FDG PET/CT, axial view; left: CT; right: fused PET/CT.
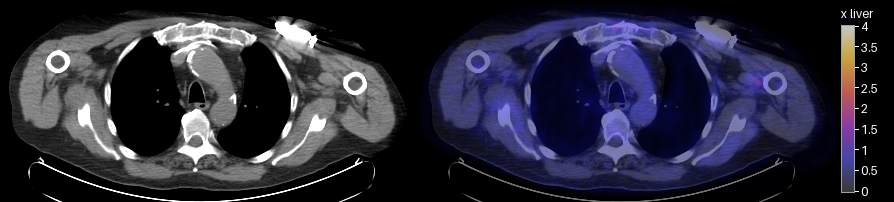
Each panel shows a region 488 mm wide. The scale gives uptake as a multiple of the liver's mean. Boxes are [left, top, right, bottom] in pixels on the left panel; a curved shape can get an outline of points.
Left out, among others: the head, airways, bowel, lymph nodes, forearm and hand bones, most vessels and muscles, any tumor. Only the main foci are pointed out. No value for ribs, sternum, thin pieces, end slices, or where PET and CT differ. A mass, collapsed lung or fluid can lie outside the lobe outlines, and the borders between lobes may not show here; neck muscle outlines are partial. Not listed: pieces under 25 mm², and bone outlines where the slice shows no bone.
Thoracic level.
[{"structure": "left lower lobe", "location": "[218, 137, 254, 156]"}, {"structure": "left upper lobe", "location": "[218, 43, 290, 154]", "uptake": "mean uptake 0.2 times the liver's"}, {"structure": "right upper lobe", "location": "[112, 38, 184, 155]", "uptake": "mean uptake 0.3 times the liver's"}, {"structure": "aorta", "location": "[191, 49, 236, 126]", "uptake": "mean uptake 0.8 times the liver's"}, {"structure": "left deep back muscles", "location": "[200, 155, 223, 170]", "uptake": "mean uptake 0.3 times the liver's"}, {"structure": "right deep back muscles", "location": "[165, 155, 191, 169]", "uptake": "mean uptake 0.4 times the liver's"}, {"structure": "left humerus", "location": "[343, 71, 366, 94]", "uptake": "mean uptake 0.5 times the liver's"}, {"structure": "right humerus", "location": "[46, 50, 69, 72]", "uptake": "mean uptake 0.6 times the liver's"}, {"structure": "left scapula", "location": "outline 315,115 324,119 321,129 311,132 292,152 273,163 276,157 289,151 302,140"}, {"structure": "right scapula", "location": "outline 85,104 88,106 90,121 95,132 107,146 117,152 119,155 117,158 99,143 87,126 80,123 78,112"}, {"structure": "sternum", "location": "[176, 21, 234, 47]"}, {"structure": "vertebrae (parts of two levels)", "location": "[185, 110, 208, 126] and [178, 119, 219, 163]"}, {"structure": "right ribs", "location": "[117, 40, 137, 62] and [105, 84, 110, 105] and [108, 119, 116, 135] and [120, 146, 136, 158]"}, {"structure": "left ribs", "location": "[276, 54, 290, 80] and [290, 95, 296, 111] and [281, 122, 290, 137] and [210, 133, 215, 142] and [252, 151, 272, 162]"}]